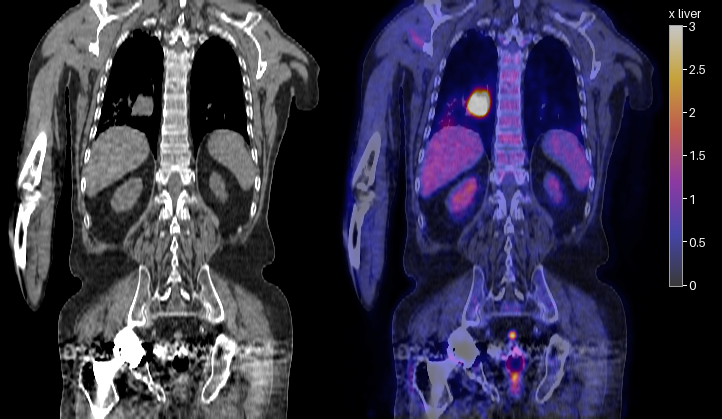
FDG PET/CT, coronal slice; CT on the left, PET fused with CT on the right.
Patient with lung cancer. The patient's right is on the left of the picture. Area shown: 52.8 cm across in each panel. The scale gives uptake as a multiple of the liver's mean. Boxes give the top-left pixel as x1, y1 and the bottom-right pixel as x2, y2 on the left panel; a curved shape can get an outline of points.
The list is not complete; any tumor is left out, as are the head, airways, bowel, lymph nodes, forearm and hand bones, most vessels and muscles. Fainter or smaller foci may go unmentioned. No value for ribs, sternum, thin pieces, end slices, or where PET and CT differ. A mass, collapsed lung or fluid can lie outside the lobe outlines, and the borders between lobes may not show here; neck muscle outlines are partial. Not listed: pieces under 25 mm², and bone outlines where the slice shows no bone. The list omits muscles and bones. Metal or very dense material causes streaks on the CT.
The plane lies in the back part of the trunk.
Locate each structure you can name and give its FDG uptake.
[{"structure": "left kidney", "location": "x1=210 y1=172 x2=227 y2=202"}, {"structure": "right kidney", "location": "x1=111 y1=178 x2=142 y2=212", "uptake": "mean uptake 1.2 times the liver's"}, {"structure": "liver", "location": "x1=87 y1=125 x2=149 y2=196", "uptake": "mean uptake on this slice 1.1 times the whole liver's mean"}, {"structure": "left lower lobe", "location": "x1=191 y1=47 x2=248 y2=152", "uptake": "mean uptake 0.3 times the liver's"}, {"structure": "right lower lobe", "location": "outline 158,66 163,66 163,71 161,72 160,81 160,121 157,128 155,155 151,149 146,131 140,130 139,127 133,127 132,124 127,124 126,121 123,121 122,124 121,116 118,115 121,112 119,108 121,103 123,109 130,109 128,115 131,119 153,118 157,112 159,97 158,88 155,87 152,80 152,74 149,78 151,87 148,87 147,83 142,83 141,87 135,91 134,96 131,96 130,90 127,91 126,105 124,105 123,96 117,96 116,102 112,97 110,103 113,106 112,112 108,118 101,122 105,127 97,133 104,97 109,87 109,78 112,78 113,75 121,75 122,72 140,72 141,69 157,69", "uptake": "mean uptake 0.4 times the liver's"}, {"structure": "left upper lobe", "location": "outline 210,38 219,38 220,41 228,44 236,56 240,80 235,77 226,62 221,62 216,52 212,52 207,46 203,46 205,41 209,41", "uptake": "mean uptake 0.2 times the liver's"}, {"structure": "right upper lobe", "location": "x1=110 y1=31 x2=163 y2=77", "uptake": "mean uptake 0.3 times the liver's"}, {"structure": "spleen", "location": "x1=208 y1=131 x2=254 y2=190", "uptake": "mean uptake 0.8 times the liver's"}]
Focal uptake in the right lung field, in or next to the right lower lobe, at x1=132 y1=88 x2=157 y2=118: peak above 3 times the liver's mean, the top of the scale.
There is also increased uptake at x1=176 y1=331 x2=180 y2=337 and x1=178 y1=375 x2=182 y2=377 (highest among them: peak uptake 2.8 times the liver's mean), outside the named organs.